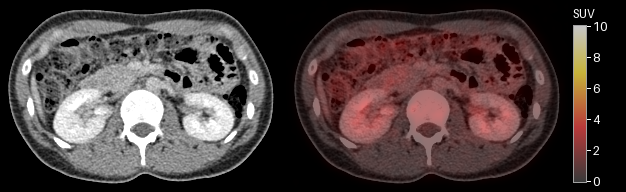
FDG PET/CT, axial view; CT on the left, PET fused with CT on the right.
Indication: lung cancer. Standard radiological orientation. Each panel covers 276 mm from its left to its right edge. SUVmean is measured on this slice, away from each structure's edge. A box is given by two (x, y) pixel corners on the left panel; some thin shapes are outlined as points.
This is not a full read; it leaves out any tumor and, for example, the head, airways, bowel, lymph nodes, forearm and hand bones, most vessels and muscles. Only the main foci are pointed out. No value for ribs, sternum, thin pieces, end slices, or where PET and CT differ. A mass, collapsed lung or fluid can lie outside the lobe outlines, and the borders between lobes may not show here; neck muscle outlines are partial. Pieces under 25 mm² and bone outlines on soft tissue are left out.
Abdomen.
Anatomy and uptake:
- Left kidney: (183, 93)-(233, 140); SUVmean 1.9
- Right kidney: (54, 89)-(107, 141); SUVmean 2.1
- Liver: (31, 79)-(41, 114)
- Pancreas: (106, 64)-(127, 74)
- Aorta: (146, 76)-(161, 91)
- Inferior vena cava: (112, 78)-(133, 91)
- Left deep back muscles: (148, 139)-(213, 171); SUVmean 0.6
- Right deep back muscles: (72, 144)-(139, 172); SUVmean 0.6
- Left psoas: (165, 102)-(179, 129)
- Right psoas: (108, 107)-(119, 131)
- Vertebra: (120, 90)-(162, 165); SUVmean 1.9
- Right ribs: (23, 59)-(30, 72) and (28, 98)-(33, 114) and (54, 138)-(68, 146)
- Left ribs: (249, 70)-(256, 83) and (248, 102)-(253, 117) and (226, 132)-(236, 141)